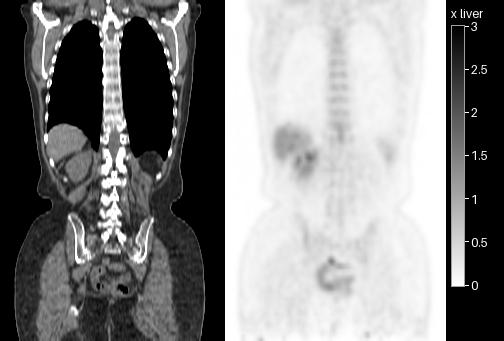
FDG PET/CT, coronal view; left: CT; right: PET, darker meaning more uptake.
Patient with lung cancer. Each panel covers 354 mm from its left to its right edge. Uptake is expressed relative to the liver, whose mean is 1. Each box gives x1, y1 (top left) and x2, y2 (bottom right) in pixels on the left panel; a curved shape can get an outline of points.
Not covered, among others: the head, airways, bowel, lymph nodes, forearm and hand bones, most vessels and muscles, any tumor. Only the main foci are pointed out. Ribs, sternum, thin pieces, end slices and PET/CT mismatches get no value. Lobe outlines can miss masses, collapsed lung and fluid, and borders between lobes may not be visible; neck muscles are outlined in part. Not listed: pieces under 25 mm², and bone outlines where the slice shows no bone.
The plane lies in the back part of the trunk.
On this slice:
Right kidney: x1=66 y1=153 x2=90 y2=180; about 1.2 x liver
Liver: x1=48 y1=125 x2=85 y2=159; mean uptake on this slice 1.0 times the whole liver's mean
Lower lobe of the left lung: x1=121 y1=50 x2=172 y2=155; about 0.1 x liver
Lower lobe of the right lung: x1=48 y1=56 x2=101 y2=149; about 0.2 x liver
Upper lobe of the left lung: x1=122 y1=19 x2=163 y2=55; about 0.1 x liver
Upper lobe of the right lung: x1=52 y1=22 x2=100 y2=87; about 0.1 x liver
Left paraspinal muscles: x1=121 y1=169 x2=146 y2=224 and x1=112 y1=0 x2=126 y2=15; about 0.3 x liver
Right paraspinal muscles: x1=89 y1=0 x2=104 y2=18 and x1=89 y1=200 x2=100 y2=221 and x1=94 y1=188 x2=104 y2=196; about 0.5 x liver
Left gluteus maximus: x1=133 y1=241 x2=175 y2=340; about 0.2 x liver
Right gluteus maximus: x1=38 y1=241 x2=76 y2=340; about 0.3 x liver
Left gluteus medius: x1=149 y1=228 x2=155 y2=249
Right gluteus medius: x1=64 y1=222 x2=74 y2=259
Left iliac bone: x1=135 y1=219 x2=153 y2=262; about 0.5 x liver
Right iliac bone: x1=68 y1=216 x2=87 y2=262; about 0.5 x liver
Right ischium: x1=71 y1=307 x2=77 y2=315
Sacrum: x1=86 y1=228 x2=119 y2=259 and outline 116,228 119,228 121,234 125,235 127,241 130,238 131,246 137,250 135,262 133,259 130,259 127,250 121,246 116,234; about 0.5 x liver
Left scapula: outline 181,0 186,3 186,8 185,12 175,25 178,53 178,71 177,74 174,74 176,68 176,38 175,34 173,33 173,28 170,27 169,24 164,24 162,19 165,19 166,22 172,22 179,12 179,3 181,2
Right scapula: outline 34,3 41,3 41,15 42,16 44,16 44,18 46,19 46,21 47,22 58,22 58,24 55,24 54,25 54,27 49,27 48,28 48,30 46,34 46,37 44,38 44,58 43,59 43,65 44,66 44,71 46,72 47,77 43,77 43,75 42,74 42,50 43,49 43,41 45,37 45,28 44,27 44,25 42,24 42,22 40,21 39,16 38,15 36,15 36,13 34,12 34,9 33,8
Vertebrae (parts of 17 levels): x1=106 y1=6 x2=111 y2=15 and x1=123 y1=6 x2=127 y2=12 and x1=91 y1=9 x2=96 y2=15 and x1=103 y1=13 x2=117 y2=21 and x1=114 y1=19 x2=122 y2=27 and x1=99 y1=22 x2=107 y2=27 and x1=102 y1=34 x2=118 y2=46 and x1=103 y1=47 x2=118 y2=55 and x1=103 y1=56 x2=118 y2=68 and x1=102 y1=69 x2=119 y2=80 and x1=103 y1=81 x2=120 y2=93 and x1=103 y1=94 x2=121 y2=105 and x1=103 y1=106 x2=122 y2=118 and x1=103 y1=119 x2=122 y2=130 and x1=103 y1=131 x2=111 y2=143 and x1=119 y1=135 x2=123 y2=143 and x1=116 y1=147 x2=129 y2=171 and x1=103 y1=150 x2=111 y2=171 and x1=98 y1=166 x2=106 y2=174 and x1=123 y1=166 x2=126 y2=171 and x1=105 y1=172 x2=120 y2=187 and x1=102 y1=178 x2=104 y2=187 and x1=124 y1=178 x2=125 y2=184 and x1=105 y1=188 x2=118 y2=202 and x1=101 y1=194 x2=104 y2=202 and x1=102 y1=203 x2=120 y2=218 and x1=100 y1=216 x2=120 y2=227; about 0.7 x liver
Right ribs: x1=91 y1=19 x2=96 y2=24 and x1=63 y1=25 x2=69 y2=33 and x1=99 y1=31 x2=101 y2=37 and x1=56 y1=41 x2=60 y2=49 and x1=52 y1=56 x2=55 y2=62 and x1=50 y1=69 x2=52 y2=74 and x1=47 y1=81 x2=50 y2=87 and x1=46 y1=94 x2=49 y2=102 and x1=45 y1=113 x2=47 y2=121 and x1=44 y1=135 x2=47 y2=143 and x1=50 y1=160 x2=52 y2=165 and x1=64 y1=175 x2=66 y2=180
Left ribs: x1=124 y1=19 x2=129 y2=21 and x1=149 y1=19 x2=156 y2=27 and x1=119 y1=28 x2=122 y2=37 and x1=158 y1=34 x2=163 y2=40 and x1=164 y1=47 x2=168 y2=55 and x1=168 y1=63 x2=171 y2=68 and x1=171 y1=75 x2=174 y2=83 and x1=173 y1=91 x2=176 y2=99 and x1=173 y1=106 x2=176 y2=115 and x1=173 y1=128 x2=175 y2=137 and x1=125 y1=135 x2=128 y2=143 and x1=168 y1=150 x2=171 y2=155 and x1=157 y1=172 x2=160 y2=177